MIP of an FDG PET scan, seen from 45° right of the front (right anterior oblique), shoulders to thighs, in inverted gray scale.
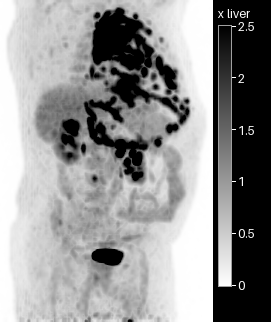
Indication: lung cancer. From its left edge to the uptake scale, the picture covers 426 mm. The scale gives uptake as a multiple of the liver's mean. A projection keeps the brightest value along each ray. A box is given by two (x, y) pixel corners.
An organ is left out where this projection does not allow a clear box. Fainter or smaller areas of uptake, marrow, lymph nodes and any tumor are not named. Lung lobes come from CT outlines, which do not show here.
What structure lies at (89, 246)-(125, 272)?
Urinary bladder, peak above 2.5 times the liver's mean, the top of the scale.
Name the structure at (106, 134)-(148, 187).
Left kidney, peak above 2.5 times the liver's mean, the top of the scale.
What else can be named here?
Right kidney: (51, 114)-(88, 167); peak above 2.5 times the liver's mean, the top of the scale
An area of increased uptake lies in the chest, covering (90, 7)-(179, 115); peak above 2.5 times the liver's mean, the top of the scale. There is a focus of increased uptake over the spleen (peak above 2.5 times the liver's mean, the top of the scale), at (154, 139)-(161, 146). There is a focus of increased uptake in the lower chest or upper abdomen, left of the midline (peak above 2.5 times the liver's mean, the top of the scale), at (178, 104)-(189, 125). A focus of increased uptake lies in the chest, left of the midline, at (84, 74)-(89, 80); peak uptake 1.8 times the liver's mean.
There is also increased uptake at (86, 116)-(114, 147), (126, 136)-(149, 150) and (165, 124)-(178, 132) on this projection (highest among them: peak above 2.5 times the liver's mean, the top of the scale).